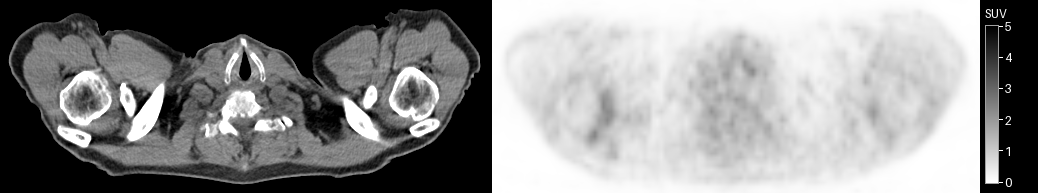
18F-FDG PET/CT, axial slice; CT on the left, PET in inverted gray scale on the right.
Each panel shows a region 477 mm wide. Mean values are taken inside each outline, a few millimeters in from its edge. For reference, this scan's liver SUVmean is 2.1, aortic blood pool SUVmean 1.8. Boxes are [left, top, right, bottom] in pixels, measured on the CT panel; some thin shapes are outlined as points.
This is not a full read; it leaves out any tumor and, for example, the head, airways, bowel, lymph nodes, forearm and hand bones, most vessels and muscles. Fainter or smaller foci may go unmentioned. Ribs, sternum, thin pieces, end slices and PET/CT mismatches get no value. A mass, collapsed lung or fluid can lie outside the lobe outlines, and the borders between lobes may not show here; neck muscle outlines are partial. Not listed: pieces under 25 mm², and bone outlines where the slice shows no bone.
The slice passes through the lower neck.
| Structure | Location | Uptake |
|---|---|---|
| left paraspinal muscles (part) | [253, 133, 286, 162] | mean SUV 1.0 |
| right paraspinal muscles (part) | [207, 135, 238, 160] | mean SUV 1.3 |
| left clavicle | [345, 100, 384, 141] | mean SUV 1.0 |
| right clavicle | [122, 86, 162, 141] | mean SUV 1.0 |
| left humerus | [389, 66, 438, 121] | mean SUV 0.8 |
| right humerus | [60, 70, 111, 126] | mean SUV 0.8 |
| left scapula | [410, 117, 438, 135] and [364, 87, 376, 107] | mean SUV 0.9 |
| right scapula | [58, 126, 90, 146] and [121, 85, 134, 121] | mean SUV 0.8 |
| vertebrae (parts of two levels) | [219, 92, 261, 134] and [257, 118, 284, 131] and [254, 124, 264, 129] and [205, 124, 216, 135] | mean SUV 1.4 |
| left rib | [283, 118, 292, 125] | - |